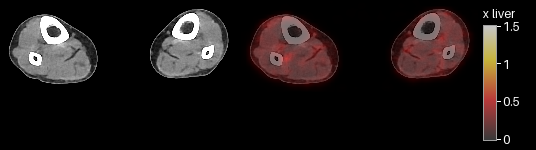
18F-FDG PET/CT, axial view; CT on the left, PET fused with CT on the right.
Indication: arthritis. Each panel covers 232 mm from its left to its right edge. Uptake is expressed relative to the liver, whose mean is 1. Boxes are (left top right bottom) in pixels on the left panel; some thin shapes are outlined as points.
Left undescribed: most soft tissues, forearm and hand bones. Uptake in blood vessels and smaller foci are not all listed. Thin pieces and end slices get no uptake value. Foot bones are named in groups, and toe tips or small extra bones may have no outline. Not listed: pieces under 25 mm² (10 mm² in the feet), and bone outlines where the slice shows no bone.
Lower legs.
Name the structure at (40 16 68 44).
Right tibia, mean uptake 0.1 times the liver's.
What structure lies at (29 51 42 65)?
Right fibula.
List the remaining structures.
Left fibula: (202 45 214 59)
Left tibia: (173 13 200 39); mean uptake 0.1 times the liver's